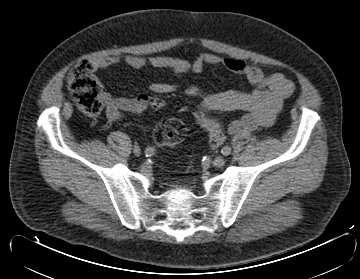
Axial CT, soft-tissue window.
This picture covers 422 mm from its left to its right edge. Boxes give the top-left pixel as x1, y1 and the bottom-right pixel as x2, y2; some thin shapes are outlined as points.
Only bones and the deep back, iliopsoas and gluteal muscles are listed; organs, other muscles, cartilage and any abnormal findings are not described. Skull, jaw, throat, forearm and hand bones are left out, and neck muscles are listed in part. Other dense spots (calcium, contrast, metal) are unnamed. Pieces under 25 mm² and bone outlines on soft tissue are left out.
The slice passes through the pelvis.
Anatomy:
Left iliac bone: outline 303,109 318,116 303,148 295,156 260,171 253,179 234,220 225,226 222,222 222,205 223,193 229,180 229,168 254,167 288,151 298,138
Right iliac bone: outline 53,107 58,109 61,138 70,149 103,167 112,168 118,164 124,167 122,177 129,188 138,217 136,228 129,228 121,222 100,175 82,161 54,148 45,131 38,126 40,115
Sacrum: x1=123 y1=170 x2=228 y2=241
Left paraspinal muscles: x1=193 y1=233 x2=208 y2=241
Right paraspinal muscles: x1=149 y1=230 x2=172 y2=241
Left gluteus maximus: x1=228 y1=202 x2=299 y2=241
Right gluteus maximus: x1=61 y1=202 x2=127 y2=239
Left gluteus medius: outline 318,133 325,145 325,159 318,182 310,189 289,192 254,209 245,210 250,194 264,178 299,160 309,150
Right gluteus medius: x1=37 y1=145 x2=109 y2=210
Left iliopsoas muscle: x1=230 y1=115 x2=299 y2=165
Right iliopsoas muscle: x1=65 y1=132 x2=130 y2=166